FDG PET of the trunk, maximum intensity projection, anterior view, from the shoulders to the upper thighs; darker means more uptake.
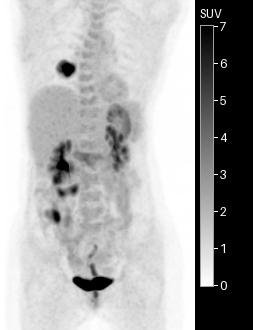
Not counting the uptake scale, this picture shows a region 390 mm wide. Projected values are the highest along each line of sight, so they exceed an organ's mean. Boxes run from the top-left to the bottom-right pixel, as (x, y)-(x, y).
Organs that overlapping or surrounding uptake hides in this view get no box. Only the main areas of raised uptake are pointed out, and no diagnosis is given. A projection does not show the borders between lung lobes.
Liver, (28, 85)-(138, 179), around SUV 2.0 as projected. Stomach with its contents, (69, 101)-(134, 182), SUV up to 4.9 here. Left kidney, (100, 114)-(133, 180), SUV up to 6.3 here. Right kidney (42, 131)-(80, 191): peak above the display maximum of SUV 7. Bladder, (71, 274)-(115, 296), peak above the display maximum of SUV 7.
Focal uptake in the right lung field, in or next to the upper lobe of the right lung, at (55, 59)-(76, 78): peak above the display maximum of SUV 7.
Further areas of uptake project over the abdomen or pelvis at (50, 208)-(60, 224), (67, 184)-(77, 195), (56, 188)-(66, 197), (89, 263)-(98, 276) and (92, 291)-(98, 299); brightest of these: peak above the display maximum of SUV 7.